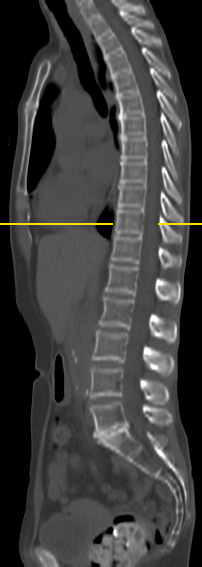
The yellow line on this side view shows where the following axial slice lies.
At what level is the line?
The line runs through the body of T11.
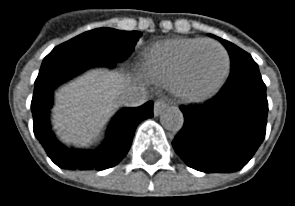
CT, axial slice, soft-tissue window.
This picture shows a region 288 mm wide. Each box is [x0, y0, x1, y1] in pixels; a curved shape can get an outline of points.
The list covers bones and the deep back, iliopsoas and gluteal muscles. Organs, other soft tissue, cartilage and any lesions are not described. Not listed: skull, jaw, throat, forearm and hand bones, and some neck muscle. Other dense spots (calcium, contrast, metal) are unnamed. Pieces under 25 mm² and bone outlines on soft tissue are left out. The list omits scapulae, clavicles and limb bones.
[{"structure": "T11 vertebra", "location": "[124, 121, 173, 173]"}, {"structure": "left 6th rib", "location": "[251, 53, 261, 62]"}, {"structure": "left 7th rib", "location": "[262, 74, 269, 84]"}, {"structure": "left 8th rib", "location": "[268, 96, 272, 108]"}, {"structure": "left 9th rib", "location": "[267, 123, 270, 138]"}, {"structure": "left 10th rib", "location": "[240, 157, 253, 172]"}, {"structure": "left 11th rib", "location": "[188, 168, 204, 176]"}, {"structure": "right 6th rib", "location": "[40, 45, 53, 56]"}, {"structure": "right 7th rib", "location": "[31, 69, 38, 82]"}, {"structure": "right 8th rib", "location": "[26, 94, 32, 107]"}, {"structure": "right 9th rib", "location": "[28, 119, 33, 138]"}, {"structure": "right 10th rib", "location": "[46, 157, 61, 172]"}, {"structure": "right 11th rib", "location": "[97, 168, 112, 175]"}, {"structure": "left deep back muscles", "location": "[156, 171, 205, 192]"}, {"structure": "right deep back muscles", "location": "[106, 171, 147, 190]"}]